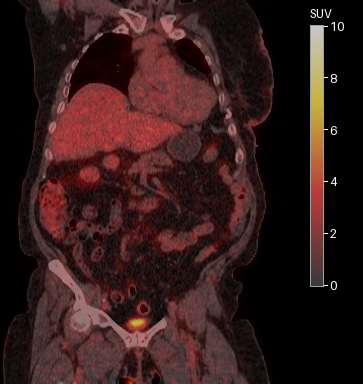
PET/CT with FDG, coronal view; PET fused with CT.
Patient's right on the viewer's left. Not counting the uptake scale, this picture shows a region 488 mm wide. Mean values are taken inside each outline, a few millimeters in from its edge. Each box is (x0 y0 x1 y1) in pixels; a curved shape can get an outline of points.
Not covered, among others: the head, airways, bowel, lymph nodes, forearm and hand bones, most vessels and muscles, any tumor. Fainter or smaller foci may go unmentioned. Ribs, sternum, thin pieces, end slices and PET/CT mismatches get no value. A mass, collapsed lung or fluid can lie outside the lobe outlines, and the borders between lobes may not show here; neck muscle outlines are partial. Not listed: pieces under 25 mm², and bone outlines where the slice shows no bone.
The plane lies in the front part of the trunk.
[{"structure": "urinary bladder", "location": "(126 318 150 331)", "uptake": "peak SUV 8.4 in this picture"}, {"structure": "liver", "location": "(51 84 181 162)", "uptake": "SUVmean 2.7"}, {"structure": "right lower lobe", "location": "(68 84 80 100)"}, {"structure": "right middle lobe", "location": "(70 69 130 95)", "uptake": "SUVmean 0.6"}, {"structure": "left upper lobe", "location": "(176 39 209 72)", "uptake": "SUVmean 0.6"}, {"structure": "right upper lobe", "location": "(76 34 131 74)", "uptake": "SUVmean 0.6"}, {"structure": "pancreas", "location": "(127 150 172 175) and (131 185 144 194)", "uptake": "SUVmean 1.6"}, {"structure": "stomach", "location": "(167 129 201 160)", "uptake": "SUVmean 0.8"}, {"structure": "myocardium", "location": "(173 79 216 111)", "uptake": "SUVmean 1.6"}, {"structure": "right atrium", "location": "(129 75 156 111)", "uptake": "SUVmean 1.8"}, {"structure": "left ventricle", "location": "(194 92 201 98)"}, {"structure": "right ventricle", "location": "(155 69 207 119)", "uptake": "SUVmean 1.9"}, {"structure": "aorta", "location": "(138 43 164 89)", "uptake": "SUVmean 1.8"}, {"structure": "left external iliac or femoral artery", "location": "(169 300 175 308)"}, {"structure": "right iliac artery", "location": "(101 292 107 301)"}, {"structure": "left external iliac or femoral vein", "location": "(167 305 175 317)"}, {"structure": "right iliac vein", "location": "(102 300 109 308)"}, {"structure": "portal and splenic vein", "location": "(142 165 156 173) and (123 142 128 145)"}, {"structure": "pulmonary artery", "location": "(159 56 179 72)", "uptake": "SUVmean 2.1"}, {"structure": "right gluteus medius", "location": "(46 283 55 304)"}, {"structure": "right gluteus minimus", "location": "outline 52,275 56,275 69,290 69,295 62,305 60,312 58,312 60,292", "uptake": "SUVmean 0.9"}, {"structure": "left iliopsoas", "location": "(178 283 211 332)", "uptake": "SUVmean 1.0"}, {"structure": "right iliopsoas", "location": "(71 275 100 306) and (65 330 81 344)", "uptake": "SUVmean 1.0"}, {"structure": "left pubic bone", "location": "outline 161,318 164,318 166,322 164,327 161,327 151,335 145,347 139,346 138,335 149,330", "uptake": "SUVmean 1.6"}, {"structure": "right ilium, acetabulum and pubic bone", "location": "outline 53,258 59,260 64,271 80,288 87,305 100,309 124,332 134,335 134,346 127,347 122,337 111,325 106,325 105,327 96,325 89,314 74,308 76,296 73,290 63,282 60,276 49,269 49,262", "uptake": "SUVmean 1.3"}, {"structure": "left clavicle", "location": "(160 15 174 33)", "uptake": "SUVmean 1.6"}, {"structure": "right clavicle", "location": "(120 9 145 33)", "uptake": "SUVmean 1.4"}, {"structure": "right femur", "location": "(71 311 89 331) and (57 382 62 383)", "uptake": "SUVmean 1.0"}, {"structure": "right ribs", "location": "(112 24 126 33) and (95 34 101 38) and (82 45 87 51) and (71 60 76 68) and (65 73 70 81) and (63 86 67 96) and (57 101 64 113) and (49 122 55 132) and (45 148 50 158)"}, {"structure": "left ribs", "location": "(178 30 184 36) and (193 41 200 46) and (204 56 210 65) and (213 75 217 83) and (220 94 223 104) and (226 109 230 117) and (228 124 234 134) and (235 148 242 160)"}]
Focal uptake in the region below the hip bones, near the midline, at (127 380 132 383): peak SUV 6.2 in this picture.